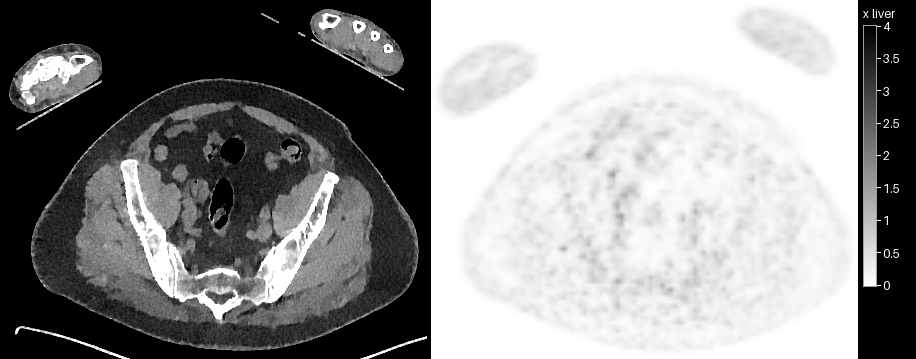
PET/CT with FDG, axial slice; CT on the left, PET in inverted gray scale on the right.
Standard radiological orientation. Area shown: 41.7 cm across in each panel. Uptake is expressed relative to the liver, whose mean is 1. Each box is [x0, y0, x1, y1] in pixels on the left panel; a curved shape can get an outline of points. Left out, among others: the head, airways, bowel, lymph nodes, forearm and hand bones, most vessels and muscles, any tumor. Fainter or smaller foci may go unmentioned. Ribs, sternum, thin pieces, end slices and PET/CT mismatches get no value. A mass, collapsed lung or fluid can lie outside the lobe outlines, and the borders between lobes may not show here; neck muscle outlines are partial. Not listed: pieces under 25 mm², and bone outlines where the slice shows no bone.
Pelvic level.
Left iliac artery at [261, 207, 269, 218]. The right iliac artery is at [184, 198, 193, 208]. Left iliac vein: [256, 221, 270, 240]. The right iliac vein is at [182, 207, 195, 226]. Left deep back muscles: [230, 307, 252, 321]. The right deep back muscles are at [184, 301, 210, 320], mean uptake 0.4 times the liver's. The left gluteus maximus is at outline 361,252 364,252 363,286 349,300 326,311 283,323 265,320 264,313 290,299 343,278, mean uptake 0.3 times the liver's. Right gluteus maximus, outline 84,236 92,239 125,273 163,293 178,307 180,315 167,318 151,314 111,294 94,281 82,265, mean uptake 0.3 times the liver's. The left gluteus medius is at outline 353,185 358,185 367,199 360,248 334,272 296,288 294,282 302,270 333,237 344,218, mean uptake 0.3 times the liver's. The right gluteus medius is at [84, 172, 147, 272], mean uptake 0.3 times the liver's. Left gluteus minimus, outline 338,182 349,185 343,214 330,237 314,246 314,239 324,226 330,209 331,192, mean uptake 0.2 times the liver's. Right gluteus minimus [108, 169, 133, 234]: mean uptake 0.2 times the liver's. Left iliopsoas [271, 170, 324, 234]: mean uptake 0.3 times the liver's. The right iliopsoas is at [139, 165, 180, 224], mean uptake 0.2 times the liver's. Left ilium outline 328,172 333,172 337,180 331,189 324,226 308,246 285,291 273,302 268,302 275,247 302,222: mean uptake 0.4 times the liver's. Right ilium, outline 123,160 136,161 136,179 145,208 164,231 168,260 173,270 172,294 166,294 160,288 146,259 142,240 131,222 120,168, mean uptake 0.5 times the liver's. Sacrum, [169, 247, 273, 319], mean uptake 0.5 times the liver's.